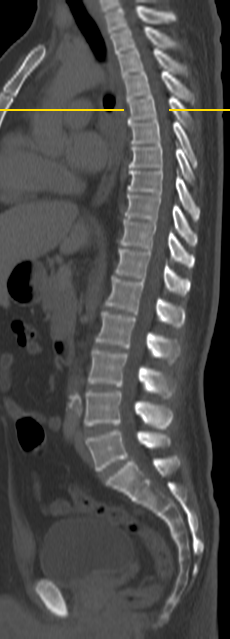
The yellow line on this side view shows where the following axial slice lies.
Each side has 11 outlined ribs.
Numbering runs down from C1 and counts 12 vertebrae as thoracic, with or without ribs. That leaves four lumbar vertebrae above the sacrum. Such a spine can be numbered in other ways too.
The line crosses the T5 vertebral body.
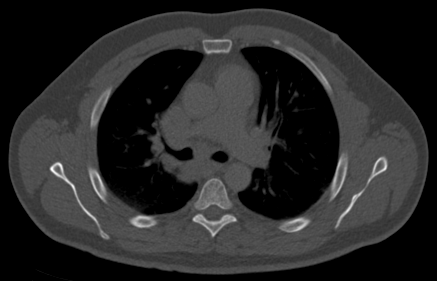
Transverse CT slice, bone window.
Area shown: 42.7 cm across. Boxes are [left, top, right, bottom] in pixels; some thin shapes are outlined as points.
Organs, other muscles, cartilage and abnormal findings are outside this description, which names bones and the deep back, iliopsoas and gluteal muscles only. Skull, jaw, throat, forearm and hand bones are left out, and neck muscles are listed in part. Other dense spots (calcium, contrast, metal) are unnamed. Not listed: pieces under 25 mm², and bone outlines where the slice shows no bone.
| Structure | Location |
|---|---|
| T5 vertebra | [195, 178, 229, 208] and outline 198,214 212,222 220,220 224,215 232,215 237,221 227,222 212,236 208,228 199,222 192,221 192,218 |
| left 3rd rib | outline 287,48 305,55 316,66 331,88 331,93 327,91 317,75 302,60 290,53 |
| left 4th rib | [329, 154, 346, 201] |
| left 5th rib | [280, 218, 309, 231] |
| right 3rd rib | [90, 89, 109, 128] |
| right 4th rib | [89, 168, 106, 202] |
| right 5th rib | [130, 215, 156, 227] |
| sternum | [202, 39, 231, 53] |
| left scapula | outline 381,156 387,159 386,169 369,182 336,225 353,195 365,186 374,163 |
| right scapula | outline 57,161 62,165 66,177 74,185 81,203 97,220 107,238 100,233 95,222 82,209 72,188 50,170 50,166 |
| left deep back muscles | [220, 225, 262, 250] |
| right deep back muscles | [167, 225, 208, 248] |